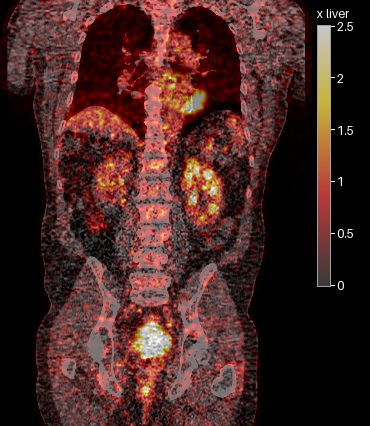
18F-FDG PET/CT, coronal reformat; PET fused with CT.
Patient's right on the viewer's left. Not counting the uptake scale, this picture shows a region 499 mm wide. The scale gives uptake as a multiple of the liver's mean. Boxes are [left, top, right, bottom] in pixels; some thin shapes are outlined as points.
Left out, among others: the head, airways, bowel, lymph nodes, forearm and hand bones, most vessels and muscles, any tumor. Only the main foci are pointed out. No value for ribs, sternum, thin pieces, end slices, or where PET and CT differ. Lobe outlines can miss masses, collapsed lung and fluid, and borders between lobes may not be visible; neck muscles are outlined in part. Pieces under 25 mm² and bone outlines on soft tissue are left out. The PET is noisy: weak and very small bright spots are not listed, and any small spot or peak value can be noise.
The plane lies in the back part of the trunk.
[{"structure": "left kidney", "location": "[182, 164, 224, 232]", "uptake": "mean uptake 1.3 times the liver's"}, {"structure": "right kidney", "location": "[91, 160, 131, 214]", "uptake": "mean uptake 0.7 times the liver's"}, {"structure": "liver", "location": "[66, 107, 137, 142]", "uptake": "here 0.8 times the whole liver's mean"}, {"structure": "left lower lobe", "location": "[182, 82, 240, 137]", "uptake": "mean uptake 0.5 times the liver's"}, {"structure": "right lower lobe", "location": "[67, 70, 146, 140]", "uptake": "mean uptake 0.4 times the liver's"}, {"structure": "left upper lobe", "location": "[180, 9, 239, 99]", "uptake": "mean uptake 0.3 times the liver's"}, {"structure": "right upper lobe", "location": "[79, 7, 151, 77] and [128, 66, 132, 69]", "uptake": "mean uptake 0.3 times the liver's"}, {"structure": "pancreas", "location": "[205, 148, 218, 161]", "uptake": "mean uptake 0.4 times the liver's"}, {"structure": "spleen", "location": "[225, 120, 245, 157]", "uptake": "mean uptake 0.6 times the liver's"}, {"structure": "aorta", "location": "[165, 100, 183, 144] and [173, 38, 191, 58]", "uptake": "mean uptake 0.9 times the liver's"}, {"structure": "pulmonary artery", "location": "[183, 56, 198, 66]", "uptake": "mean uptake 1.0 times the liver's"}, {"structure": "left gluteus maximus", "location": "[204, 407, 229, 425] and [237, 332, 240, 349]", "uptake": "mean uptake 0.2 times the liver's"}, {"structure": "right gluteus maximus", "location": "[53, 376, 89, 425] and [51, 326, 62, 359]", "uptake": "mean uptake 0.2 times the liver's"}, {"structure": "left gluteus medius", "location": "[202, 274, 240, 361]", "uptake": "mean uptake 0.3 times the liver's"}, {"structure": "right gluteus medius", "location": "[55, 266, 95, 355]", "uptake": "mean uptake 0.3 times the liver's"}, {"structure": "left gluteus minimus", "location": "outline 200,307 203,307 203,317 217,335 221,359 214,356 202,323", "uptake": "mean uptake 0.2 times the liver's"}, {"structure": "right gluteus minimus", "location": "outline 97,303 99,306 97,318 80,349 84,331 91,323 91,316"}, {"structure": "left psoas", "location": "[171, 192, 187, 271]", "uptake": "mean uptake 0.1 times the liver's"}, {"structure": "left iliacus", "location": "[183, 274, 196, 295]"}, {"structure": "right psoas", "location": "[115, 189, 135, 264]", "uptake": "mean uptake 0.3 times the liver's"}, {"structure": "right iliopsoas", "location": "[104, 268, 117, 293]"}, {"structure": "left ilium, acetabulum and ischium", "location": "outline 208,264 215,264 215,271 196,304 196,315 198,316 201,330 205,335 207,347 203,353 199,354 199,364 190,372 189,385 179,396 169,399 169,386 178,374 183,332 185,331 181,306 183,303 187,303 197,292 197,287 200,284 200,272", "uptake": "mean uptake 0.3 times the liver's"}, {"structure": "right ilium, acetabulum and ischium", "location": "[85, 256, 121, 396]", "uptake": "mean uptake 0.3 times the liver's"}, {"structure": "sacrum", "location": "[131, 296, 166, 305]", "uptake": "mean uptake 0.5 times the liver's"}, {"structure": "left femur", "location": "[210, 365, 235, 397] and [196, 348, 207, 365]", "uptake": "mean uptake 0.1 times the liver's"}, {"structure": "right femur", "location": "[62, 357, 75, 378]", "uptake": "mean uptake 0.2 times the liver's"}, {"structure": "left scapula", "location": "outline 255,0 267,0 254,16 256,28 264,31 261,39 255,39 253,36 252,18 241,5 250,4", "uptake": "mean uptake 0.3 times the liver's"}, {"structure": "right scapula", "location": "[63, 0, 80, 21]", "uptake": "mean uptake 0.3 times the liver's"}, {"structure": "vertebrae (parts of 16 levels)", "location": "[146, 0, 168, 8] and [169, 0, 182, 3] and [152, 10, 170, 22] and [155, 25, 168, 36] and [157, 37, 166, 49] and [157, 50, 163, 60] and [147, 85, 158, 88] and [144, 89, 159, 104] and [144, 105, 160, 119] and [144, 122, 162, 137] and [143, 139, 166, 156] and [140, 160, 168, 176] and [136, 182, 170, 198] and [138, 205, 170, 222] and [136, 225, 168, 245] and [133, 249, 167, 268] and [129, 272, 168, 295]", "uptake": "mean uptake 0.7 times the liver's"}, {"structure": "right ribs", "location": "[99, 4, 111, 11] and [142, 6, 148, 11] and [85, 18, 93, 25] and [79, 34, 84, 43] and [75, 53, 79, 62] and [70, 72, 76, 82] and [66, 92, 72, 106] and [59, 122, 64, 132] and [54, 149, 58, 159] and [57, 182, 61, 188]"}, {"structure": "left ribs", "location": "[174, 7, 180, 14] and [213, 7, 222, 17] and [229, 23, 236, 33] and [236, 44, 242, 53] and [240, 64, 245, 74] and [241, 83, 246, 94] and [241, 101, 246, 115] and [244, 127, 249, 141] and [249, 157, 253, 167] and [247, 190, 250, 197]"}]
On PET there is increased uptake at [188, 189, 195, 202], [204, 171, 212, 179] and [210, 186, 216, 194], in or next to the left kidney (highest among them: peak above 2.5 times the liver's mean, the top of the scale). On PET there is increased uptake at [119, 179, 122, 183], in or next to the right kidney (peak above 2.5 times the liver's mean, the top of the scale).
There is increased uptake at [136, 324, 170, 358] (peak above 2.5 times the liver's mean, the top of the scale).